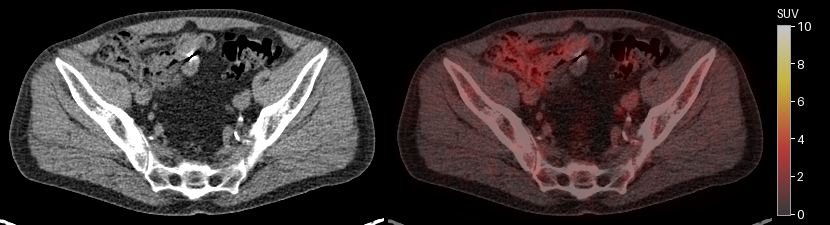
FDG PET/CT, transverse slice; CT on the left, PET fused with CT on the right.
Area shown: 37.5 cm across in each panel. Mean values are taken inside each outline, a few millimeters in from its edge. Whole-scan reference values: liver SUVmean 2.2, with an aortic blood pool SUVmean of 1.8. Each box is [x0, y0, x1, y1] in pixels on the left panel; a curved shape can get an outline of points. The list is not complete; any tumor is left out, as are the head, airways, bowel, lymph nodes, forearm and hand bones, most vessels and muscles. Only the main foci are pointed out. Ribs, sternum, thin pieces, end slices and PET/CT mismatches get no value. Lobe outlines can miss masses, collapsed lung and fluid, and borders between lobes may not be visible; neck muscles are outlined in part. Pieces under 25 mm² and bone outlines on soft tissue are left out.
Pelvic level.
The left iliac artery is at [244, 90, 250, 95]. Right iliac artery at [130, 81, 138, 91]. Left iliac vein: [233, 93, 249, 109]. The right iliac vein is at [134, 89, 149, 103]. Left gluteus maximus outline 345,142 349,144 350,154 343,165 282,181 253,197 240,195 245,182 274,162 323,152: SUVmean about 0.5. Right gluteus maximus, [33, 139, 152, 200], SUVmean about 0.6. The left gluteus medius is at [276, 73, 350, 152], SUVmean about 0.8. Right gluteus medius, [33, 75, 110, 151], SUVmean about 0.7. Left gluteus minimus outline 327,61 336,64 338,72 327,84 315,108 300,123 290,126 288,122 313,91 322,65: SUVmean about 0.9. Right gluteus minimus outline 51,65 70,97 99,125 99,134 85,128 60,103 47,75: SUVmean about 0.8. Left iliopsoas, [251, 44, 315, 104], SUVmean about 0.9. Right iliopsoas, [67, 53, 129, 106], SUVmean about 0.9. The left ilium is at outline 324,49 326,57 306,100 278,137 259,153 250,168 247,166 248,156 253,152 256,140 253,129 260,112 280,99 305,65, SUVmean about 1.2. Right ilium outline 57,58 81,73 97,95 132,119 146,152 144,169 137,169 127,153 74,100 67,81 57,68: SUVmean about 1.2. Sacrum, [145, 152, 246, 198], SUVmean about 1.0.